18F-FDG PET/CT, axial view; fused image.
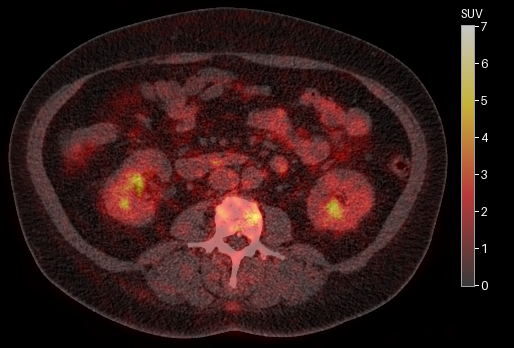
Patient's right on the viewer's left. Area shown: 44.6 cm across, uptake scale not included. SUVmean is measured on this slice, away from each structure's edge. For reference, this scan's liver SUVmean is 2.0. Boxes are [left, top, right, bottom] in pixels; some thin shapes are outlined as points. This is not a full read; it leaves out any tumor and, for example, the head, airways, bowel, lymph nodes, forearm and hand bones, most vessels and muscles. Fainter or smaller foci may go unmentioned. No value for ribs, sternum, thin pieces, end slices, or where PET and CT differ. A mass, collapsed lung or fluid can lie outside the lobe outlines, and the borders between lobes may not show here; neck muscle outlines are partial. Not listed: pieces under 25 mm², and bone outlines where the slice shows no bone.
The slice passes through the abdomen.
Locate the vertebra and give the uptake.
Outline 227,198 240,198 257,207 262,216 258,242 283,257 274,254 261,256 256,248 251,256 246,254 238,261 234,286 230,285 233,261 228,252 219,251 218,246 207,251 203,246 189,245 212,239 216,232 216,207; mean SUV 2.8.
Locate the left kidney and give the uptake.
At [307, 169, 372, 229]; mean SUV 2.2, similar to the liver.
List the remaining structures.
IVC: [209, 167, 238, 189]; mean SUV 1.7, similar to the liver
Left paraspinal muscles: [241, 257, 317, 305]; mean SUV 0.8
Right kidney: [104, 149, 171, 226]; mean SUV 2.2, similar to the liver
Liver: [62, 141, 75, 154]
Aorta: [241, 166, 263, 188]; mean SUV 1.4, below the liver
Left psoas muscle: [264, 206, 291, 243]; mean SUV 0.7
Right paraspinal muscles: [150, 250, 228, 303]; mean SUV 0.7
Right psoas muscle: [172, 203, 206, 239]; mean SUV 0.9
Increased uptake in or close to the left kidney lies at [328, 201, 339, 216]; SUV up to 5.4 here. Increased uptake in or close to the right kidney lies at [121, 201, 127, 206] and [132, 176, 141, 193]; highest among them: SUV up to 5.2 here.